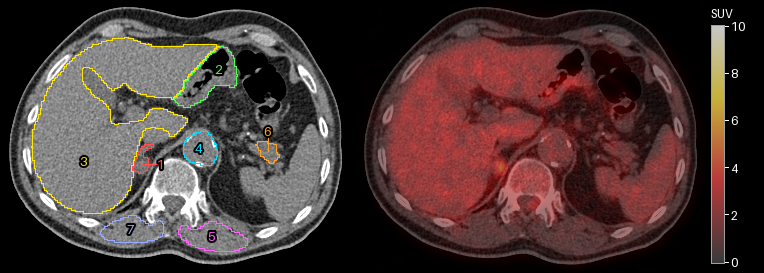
[18F]FDG PET/CT, axial slice; left: CT; right: fused PET/CT.
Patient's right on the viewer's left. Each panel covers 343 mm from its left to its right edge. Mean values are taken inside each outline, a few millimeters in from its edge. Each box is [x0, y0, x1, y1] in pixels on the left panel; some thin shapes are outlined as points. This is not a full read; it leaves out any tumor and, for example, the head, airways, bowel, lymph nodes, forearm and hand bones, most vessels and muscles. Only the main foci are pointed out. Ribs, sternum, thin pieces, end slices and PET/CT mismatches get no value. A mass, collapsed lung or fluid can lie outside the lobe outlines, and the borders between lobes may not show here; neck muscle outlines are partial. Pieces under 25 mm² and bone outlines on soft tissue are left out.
Abdominal level.
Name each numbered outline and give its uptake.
1: right adrenal gland
2: stomach, SUVmean 1.8, below the liver
3: liver, SUVmean 2.5
4: aorta, SUVmean 1.9, below the liver
5: left deep back muscles, SUVmean 0.9
6: pancreas
7: right deep back muscles, SUVmean 1.0
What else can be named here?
Left adrenal gland: [231, 152, 234, 165]
Gallbladder: [83, 68, 114, 105]; SUVmean 2.2, similar to the liver
Spleen: [240, 124, 320, 219]; SUVmean 2.0, below the liver
Inferior vena cava: [143, 128, 168, 143]; SUVmean 2.8, similar to the liver
Portal and splenic vein: [126, 106, 145, 120] and [248, 143, 259, 154]
Vertebra: [146, 158, 199, 225]; SUVmean 2.4
Right ribs: [47, 55, 70, 80] and [27, 104, 37, 122] and [23, 148, 30, 171] and [143, 189, 150, 203] and [40, 192, 56, 208] and [78, 218, 97, 225]
Left ribs: [298, 64, 316, 91] and [320, 117, 327, 136] and [321, 158, 328, 182] and [199, 193, 208, 212] and [294, 206, 310, 222] and [257, 228, 277, 237]
Focal uptake in the right adrenal gland, at [143, 163, 148, 172]: peak SUV 4.8 in this picture.